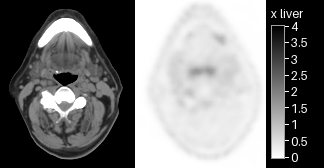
PET/CT with FDG, axial slice; CT on the left, PET in inverted gray scale on the right.
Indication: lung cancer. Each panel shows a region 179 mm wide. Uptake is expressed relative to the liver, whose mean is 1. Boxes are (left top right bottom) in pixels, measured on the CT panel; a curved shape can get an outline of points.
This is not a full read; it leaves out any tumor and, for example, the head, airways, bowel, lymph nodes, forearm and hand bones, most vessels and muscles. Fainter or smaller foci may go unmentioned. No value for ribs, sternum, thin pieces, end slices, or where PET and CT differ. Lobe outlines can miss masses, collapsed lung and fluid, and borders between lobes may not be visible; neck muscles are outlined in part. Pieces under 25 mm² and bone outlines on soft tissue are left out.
Level of the middle cervical spine.
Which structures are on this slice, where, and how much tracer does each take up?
Cervical vertebrae (parts of two levels) at (55 87 73 101) and (42 92 49 96) and (41 95 58 106) and (75 97 84 102) and outline 47,101 52,102 63,112 68,111 75,103 84,102 84,105 82,107 74,107 68,111 65,117 60,117 60,113 56,109 46,105.
A focus of increased uptake lies at the level of the middle of the neck, near the midline, in front of the spine, at (57 68 78 74); peak uptake 1.6 times the liver's mean.